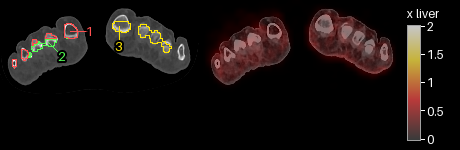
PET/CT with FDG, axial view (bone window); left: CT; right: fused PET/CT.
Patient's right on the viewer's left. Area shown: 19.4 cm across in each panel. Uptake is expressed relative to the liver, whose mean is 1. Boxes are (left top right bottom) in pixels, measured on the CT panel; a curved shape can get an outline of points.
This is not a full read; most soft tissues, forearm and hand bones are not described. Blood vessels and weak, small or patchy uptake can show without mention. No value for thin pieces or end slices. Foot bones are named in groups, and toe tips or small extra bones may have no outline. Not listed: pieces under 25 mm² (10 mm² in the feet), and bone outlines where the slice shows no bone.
Ankle or foot level.
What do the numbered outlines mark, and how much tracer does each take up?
1: right toe bones
2: right metatarsal bones
3: left metatarsal bones
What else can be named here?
Left toe bones: (177 43 185 58) and (114 15 128 20) and (166 39 169 43)